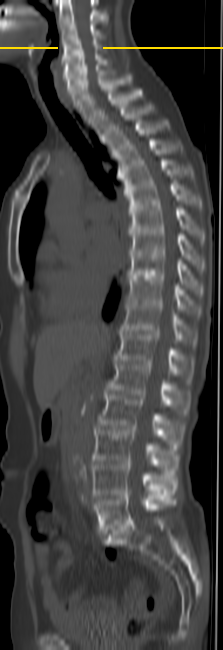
Sagittal CT along the spine; the yellow line, broken over the vertebra, marks the level of the next picture.
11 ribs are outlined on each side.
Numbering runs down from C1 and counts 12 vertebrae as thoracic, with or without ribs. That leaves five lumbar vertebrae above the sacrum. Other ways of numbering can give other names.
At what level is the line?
The slice is at C4.
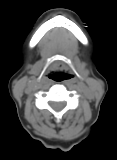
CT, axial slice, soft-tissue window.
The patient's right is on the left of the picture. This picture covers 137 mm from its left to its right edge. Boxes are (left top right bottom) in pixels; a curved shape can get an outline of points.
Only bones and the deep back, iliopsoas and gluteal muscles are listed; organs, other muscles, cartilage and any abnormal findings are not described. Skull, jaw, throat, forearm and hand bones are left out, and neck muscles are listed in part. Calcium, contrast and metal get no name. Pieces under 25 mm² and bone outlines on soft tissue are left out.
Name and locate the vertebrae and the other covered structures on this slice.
C4: (35 85 78 121)